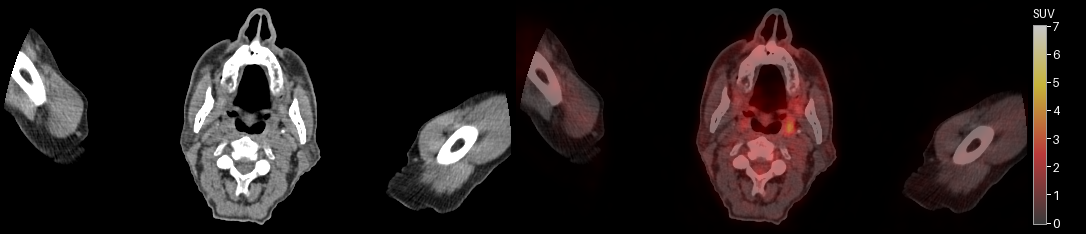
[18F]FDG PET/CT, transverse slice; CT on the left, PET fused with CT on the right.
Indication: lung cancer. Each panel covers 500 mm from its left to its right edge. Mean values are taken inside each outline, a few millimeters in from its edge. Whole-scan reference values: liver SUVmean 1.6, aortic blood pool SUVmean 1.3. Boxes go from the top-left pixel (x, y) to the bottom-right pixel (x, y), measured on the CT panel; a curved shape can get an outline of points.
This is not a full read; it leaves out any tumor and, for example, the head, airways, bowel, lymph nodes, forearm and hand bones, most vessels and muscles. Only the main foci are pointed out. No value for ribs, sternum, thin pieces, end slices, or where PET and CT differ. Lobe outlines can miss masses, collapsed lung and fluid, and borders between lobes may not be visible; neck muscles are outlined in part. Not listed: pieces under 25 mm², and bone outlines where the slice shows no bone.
Level of the upper cervical spine.
The left humerus is at (436, 126) to (478, 164), SUVmean 0.6. Right humerus (12, 54) to (46, 104): SUVmean 0.7. Cervical vertebrae (parts of two levels), (231, 136) to (257, 155) and (215, 143) to (225, 151) and (264, 147) to (273, 159) and (232, 153) to (237, 159) and outline (224, 155) (230, 158) (230, 166) (241, 175) (253, 172) (261, 160) (267, 161) (268, 171) (258, 174) (248, 183) (247, 194) (237, 194) (238, 183) (232, 175) (231, 167) (218, 166) (217, 161), SUVmean 1.6.
Focal uptake at the level of the upper neck, left of the midline, in front of the spine, at (269, 118) to (278, 133): peak SUV 3.8 in this picture.